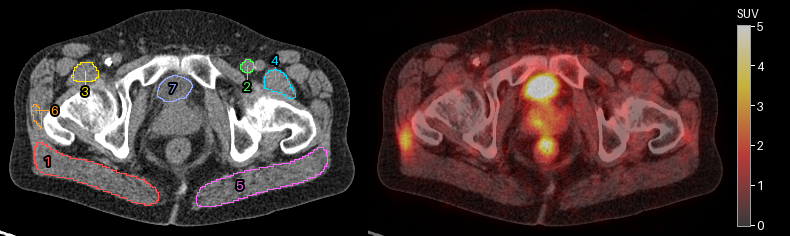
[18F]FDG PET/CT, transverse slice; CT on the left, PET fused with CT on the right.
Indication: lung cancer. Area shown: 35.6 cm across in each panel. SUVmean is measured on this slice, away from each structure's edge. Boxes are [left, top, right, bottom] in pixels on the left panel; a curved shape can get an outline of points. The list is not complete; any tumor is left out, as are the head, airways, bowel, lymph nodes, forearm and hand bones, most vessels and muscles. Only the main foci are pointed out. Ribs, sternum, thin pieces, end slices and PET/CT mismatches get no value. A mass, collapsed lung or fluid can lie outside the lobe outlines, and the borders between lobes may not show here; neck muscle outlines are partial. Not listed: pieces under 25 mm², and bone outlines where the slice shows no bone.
Pelvis.
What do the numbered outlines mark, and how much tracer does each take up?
1: right gluteus maximus, SUVmean 0.7
2: left femoral vein
3: right iliopsoas, SUVmean 0.9
4: left iliopsoas, SUVmean 0.9
5: left gluteus maximus, SUVmean 0.6
6: right gluteus medius
7: urinary bladder, peak above SUV 5, the top of the scale
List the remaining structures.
Left femoral artery: [254, 59, 264, 69]
Right femoral artery: [102, 55, 110, 65]
Right femoral vein: [111, 53, 121, 65]
Left acetabulum and ischium: [228, 107, 259, 162]; SUVmean 0.7
Left pubic bone: [182, 55, 218, 88]; SUVmean 1.3
Right acetabulum, ischium and pubic bone: outline 160,55 175,56 178,61 176,68 168,69 149,85 142,85 138,80 130,84 127,90 130,99 127,154 117,157 94,137 97,130 109,124 114,116 118,118 122,114 122,99 116,82; SUVmean 0.8
Coccyx or lowest sacrum: [179, 186, 184, 192]
Left femur: [244, 96, 316, 152]; SUVmean 0.6
Right femur: [42, 87, 116, 144]; SUVmean 0.6
There is also increased uptake at [173, 140, 182, 150] (peak SUV 4.9 in this picture), outside the named organs.